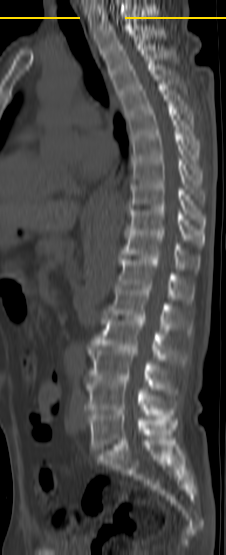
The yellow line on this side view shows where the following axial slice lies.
The line crosses the T1 vertebral body.
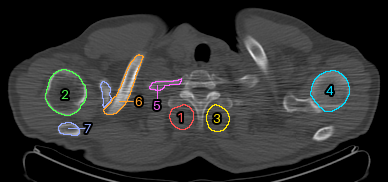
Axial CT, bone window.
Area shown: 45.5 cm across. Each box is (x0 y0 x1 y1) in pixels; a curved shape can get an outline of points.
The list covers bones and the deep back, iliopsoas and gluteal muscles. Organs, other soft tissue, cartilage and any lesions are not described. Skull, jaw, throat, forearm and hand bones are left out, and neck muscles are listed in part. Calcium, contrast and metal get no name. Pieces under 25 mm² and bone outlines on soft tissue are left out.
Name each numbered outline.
1: right deep back muscles
2: right humerus
3: left deep back muscles
4: left humerus
5: right 1st rib
6: right clavicle
7: right scapula
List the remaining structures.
T1 vertebra: outline 195,70 205,71 215,85 213,88 194,86 188,91 199,100 207,95 218,95 205,107 200,128 195,108 179,95
Part of T2: (219 98 231 108) and (168 99 178 106) and (208 92 218 94)
Left 1st rib: (237 75 257 86) and (217 78 226 83)
Left clavicle: (246 36 268 75)
Left scapula: (283 94 323 112) and (313 126 334 140)